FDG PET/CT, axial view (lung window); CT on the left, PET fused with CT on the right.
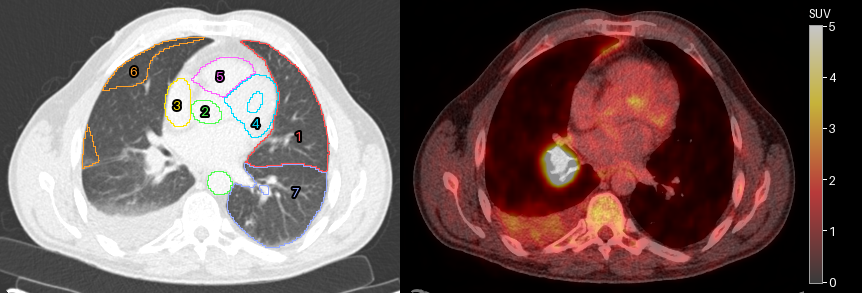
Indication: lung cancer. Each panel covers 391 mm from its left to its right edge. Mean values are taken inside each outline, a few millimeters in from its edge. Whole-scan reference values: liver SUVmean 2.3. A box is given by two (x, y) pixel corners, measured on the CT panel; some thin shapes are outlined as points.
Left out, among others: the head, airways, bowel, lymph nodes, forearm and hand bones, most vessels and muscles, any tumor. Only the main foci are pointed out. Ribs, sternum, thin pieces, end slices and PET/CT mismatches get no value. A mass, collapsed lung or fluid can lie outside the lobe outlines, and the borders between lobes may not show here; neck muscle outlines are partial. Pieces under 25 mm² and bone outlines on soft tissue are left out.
Thoracic level.
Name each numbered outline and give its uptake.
1: left upper lobe, SUVmean 0.4, well below the liver
2: aorta, SUVmean 1.6, below the liver
3: right atrium, SUVmean 1.3, below the liver
4: myocardium, SUVmean 1.9, below the liver
5: right ventricle, SUVmean 1.4, below the liver
6: right upper lobe
7: left lower lobe, SUVmean 0.5, well below the liver
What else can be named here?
Right lower lobe: (82, 158)-(195, 215); SUVmean 0.8, well below the liver
Right middle lobe: outline (204, 38) (212, 40) (196, 50) (167, 86) (161, 134) (145, 143) (135, 157) (100, 160) (88, 126) (100, 92) (143, 83) (151, 61) (160, 52); SUVmean 0.6, well below the liver
Left atrium: (182, 123)-(246, 165); SUVmean 1.4, below the liver
Left ventricle: (248, 92)-(261, 111) and (222, 103)-(243, 126)
Left deep back muscles: (207, 248)-(250, 270); SUVmean 0.9
Right deep back muscles: (150, 248)-(195, 268); SUVmean 1.0
Left scapula: outline (361, 173) (365, 175) (362, 197) (354, 204) (344, 221) (329, 231) (330, 227) (348, 210) (352, 192) (360, 181)
Right scapula: outline (42, 172) (47, 173) (53, 180) (53, 201) (58, 214) (68, 225) (79, 232) (79, 236) (74, 235) (57, 216) (50, 194) (40, 184) (39, 176)
Sternum: (196, 20)-(232, 34)
Vertebrae (parts of two levels): (170, 194)-(236, 253) and (194, 246)-(206, 257); SUVmean 2.6
Right ribs: outline (142, 36) (141, 42) (146, 46) (123, 60) (110, 73) (107, 73) (111, 64) and (71, 132)-(79, 166) and (74, 191)-(86, 222) and outline (177, 220) (181, 224) (181, 230) (165, 247) (154, 251) (142, 250) (151, 241) (169, 230) and (99, 237)-(124, 254)
Left ribs: (281, 44)-(307, 74) and (327, 117)-(336, 148) and (328, 174)-(340, 206) and (297, 220)-(326, 250) and (222, 220)-(231, 232) and outline (235, 236) (284, 257) (281, 260) (271, 260) (257, 256) (241, 247) (233, 239)
There is a focus of increased uptake in the right lung field, in or next to the right lower lobe (peak above SUV 5, the top of the scale), at (138, 142)-(174, 186).